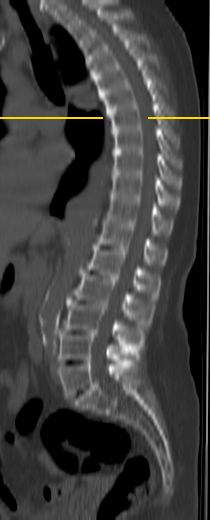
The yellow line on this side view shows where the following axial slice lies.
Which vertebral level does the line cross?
Level: T7.
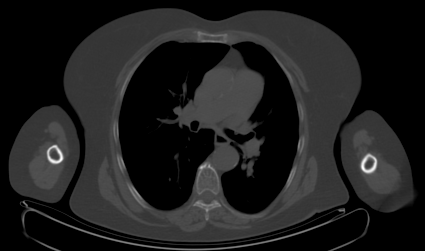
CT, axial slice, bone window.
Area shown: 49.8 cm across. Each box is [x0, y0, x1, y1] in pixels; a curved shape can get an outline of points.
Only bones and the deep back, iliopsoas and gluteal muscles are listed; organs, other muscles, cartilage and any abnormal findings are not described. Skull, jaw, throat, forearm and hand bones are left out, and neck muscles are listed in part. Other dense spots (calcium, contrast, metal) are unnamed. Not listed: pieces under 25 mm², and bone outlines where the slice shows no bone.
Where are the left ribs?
At [277, 60, 292, 83] and [298, 105, 302, 120] and [297, 137, 303, 154] and [286, 167, 295, 188] and [252, 215, 261, 217].
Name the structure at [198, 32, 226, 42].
Sternum.
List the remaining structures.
Right ribs: [121, 66, 136, 96] and [113, 122, 117, 142] and [117, 155, 125, 172] and [128, 185, 148, 208]
Right paraspinal muscles: [180, 208, 202, 223]
Left paraspinal muscles: [211, 209, 234, 222]
T7: [196, 164, 219, 194] and [193, 201, 220, 211]
Left humerus: [360, 153, 376, 173]
Right humerus: [47, 145, 63, 164]